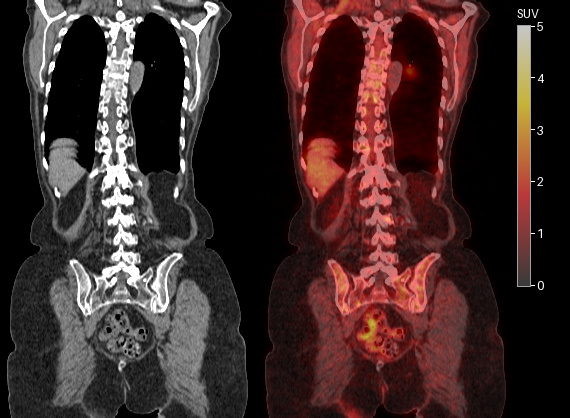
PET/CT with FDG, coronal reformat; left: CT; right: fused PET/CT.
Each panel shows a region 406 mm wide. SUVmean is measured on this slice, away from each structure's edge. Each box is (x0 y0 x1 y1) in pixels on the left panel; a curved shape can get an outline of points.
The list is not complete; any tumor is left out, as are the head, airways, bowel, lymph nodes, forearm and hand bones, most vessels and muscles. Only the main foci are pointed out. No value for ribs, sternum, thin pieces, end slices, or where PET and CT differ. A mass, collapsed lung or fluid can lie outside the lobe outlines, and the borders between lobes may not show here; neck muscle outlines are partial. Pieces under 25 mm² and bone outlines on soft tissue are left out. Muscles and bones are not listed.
The plane lies in the back part of the trunk.
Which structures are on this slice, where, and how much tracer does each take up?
Outlined structures:
Liver: (49 159 82 192); mean SUV 2.3
Lower lobe of the left lung: (132 77 180 171); mean SUV 0.5
Lower lobe of the right lung: (45 60 105 170); mean SUV 0.5
Upper lobe of the left lung: (132 13 183 102) and (144 71 150 78); mean SUV 0.4
Upper lobe of the right lung: (57 17 105 63); mean SUV 0.5
Aorta: (129 62 144 93); mean SUV 1.1